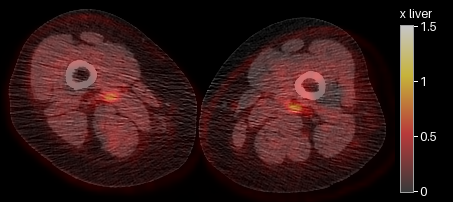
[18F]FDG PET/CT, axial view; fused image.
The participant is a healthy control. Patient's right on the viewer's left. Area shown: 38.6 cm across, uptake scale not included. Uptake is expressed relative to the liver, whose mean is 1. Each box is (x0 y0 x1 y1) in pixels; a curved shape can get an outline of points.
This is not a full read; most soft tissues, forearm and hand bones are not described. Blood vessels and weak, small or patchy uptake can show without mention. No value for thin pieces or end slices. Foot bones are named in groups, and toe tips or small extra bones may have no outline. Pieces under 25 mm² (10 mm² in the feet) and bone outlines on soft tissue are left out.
Thigh level.
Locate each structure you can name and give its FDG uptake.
The left femur is at (294 71 325 99), about 0.3 x liver. Right femur, (65 60 96 89), about 0.1 x liver.